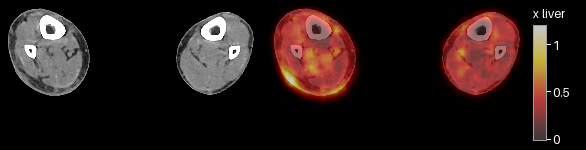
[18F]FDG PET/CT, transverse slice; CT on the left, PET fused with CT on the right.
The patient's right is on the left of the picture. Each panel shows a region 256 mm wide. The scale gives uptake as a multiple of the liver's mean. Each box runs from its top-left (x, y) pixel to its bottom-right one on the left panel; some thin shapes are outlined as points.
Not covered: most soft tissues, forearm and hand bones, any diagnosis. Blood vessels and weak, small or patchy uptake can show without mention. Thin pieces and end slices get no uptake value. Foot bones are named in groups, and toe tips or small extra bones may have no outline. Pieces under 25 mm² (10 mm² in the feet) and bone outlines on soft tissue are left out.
Lower legs.
Anatomy and uptake:
Left fibula: (229, 44) to (240, 59)
Right fibula: (25, 44) to (36, 57)
Left tibia: (202, 17) to (227, 40); mean uptake 0.1 times the liver's
Right tibia: (39, 15) to (64, 40); mean uptake 0.1 times the liver's